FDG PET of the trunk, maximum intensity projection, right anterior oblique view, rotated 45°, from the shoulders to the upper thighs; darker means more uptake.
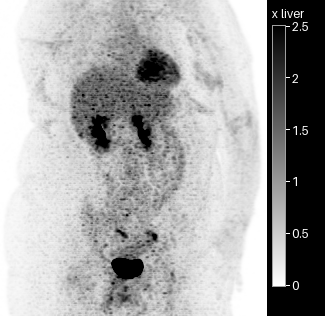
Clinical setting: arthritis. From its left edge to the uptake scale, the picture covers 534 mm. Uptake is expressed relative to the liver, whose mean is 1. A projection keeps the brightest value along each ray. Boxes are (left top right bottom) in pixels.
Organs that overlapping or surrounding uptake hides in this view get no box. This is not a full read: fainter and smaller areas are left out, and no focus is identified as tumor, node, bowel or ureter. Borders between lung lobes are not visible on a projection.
[{"structure": "heart", "location": "(112 42 182 88)", "uptake": "peak above the display maximum of 2.5 x liver"}, {"structure": "liver", "location": "(69 62 180 144)", "uptake": "around 1.5 on the scale as projected"}, {"structure": "left kidney", "location": "(124 101 159 153)", "uptake": "peak above the display maximum of 2.5 x liver"}, {"structure": "right kidney", "location": "(80 107 123 156)", "uptake": "peak above the display maximum of 2.5 x liver"}, {"structure": "bladder", "location": "(109 253 144 280)", "uptake": "peak above the display maximum of 2.5 x liver"}]
Further increased uptake at (114 229 127 238) and (151 232 158 241) (highest among them: peak above the display maximum of 2.5 x liver) lies outside the named organs, though on this projection it may overlap them.